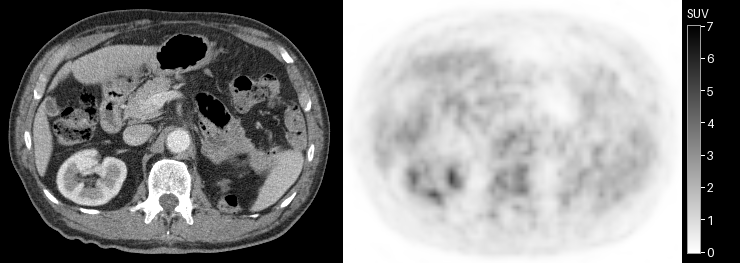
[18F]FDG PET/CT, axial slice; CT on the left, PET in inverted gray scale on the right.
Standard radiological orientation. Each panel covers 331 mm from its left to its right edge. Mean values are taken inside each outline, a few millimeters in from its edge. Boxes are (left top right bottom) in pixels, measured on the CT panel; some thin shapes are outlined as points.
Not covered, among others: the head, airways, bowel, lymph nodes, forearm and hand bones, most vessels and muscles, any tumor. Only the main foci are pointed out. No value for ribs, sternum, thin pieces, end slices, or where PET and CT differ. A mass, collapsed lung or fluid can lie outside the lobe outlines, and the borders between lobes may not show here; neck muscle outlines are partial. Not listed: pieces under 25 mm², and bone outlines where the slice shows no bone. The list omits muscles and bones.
Abdominal level.
Anatomy and uptake:
- Gallbladder: (45 97 56 115)
- Right kidney: (56 149 126 205); SUVmean about 2.6, above the liver
- Liver: (50 45 158 87) and (33 103 52 173); SUVmean about 1.9
- Pancreas: (123 77 170 119); SUVmean about 1.6, below the liver
- Spleen: (253 151 303 210); SUVmean about 1.9, similar to the liver
- Stomach: (145 32 213 76) and (102 68 141 95); SUVmean about 0.5, well below the liver
- Aorta: (167 128 190 152); SUVmean about 2.1, similar to the liver
- Inferior vena cava: (123 125 152 144); SUVmean about 1.2, below the liver
- Portal and splenic vein: (145 91 179 110); SUVmean about 1.7, similar to the liver
On PET there is increased uptake at (87 192 94 196) and (106 171 111 184), in or next to the right kidney (brightest of these: peak SUV 5.3 in this picture).